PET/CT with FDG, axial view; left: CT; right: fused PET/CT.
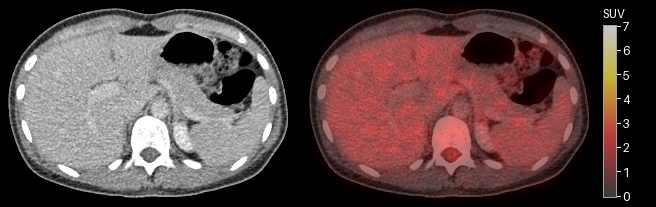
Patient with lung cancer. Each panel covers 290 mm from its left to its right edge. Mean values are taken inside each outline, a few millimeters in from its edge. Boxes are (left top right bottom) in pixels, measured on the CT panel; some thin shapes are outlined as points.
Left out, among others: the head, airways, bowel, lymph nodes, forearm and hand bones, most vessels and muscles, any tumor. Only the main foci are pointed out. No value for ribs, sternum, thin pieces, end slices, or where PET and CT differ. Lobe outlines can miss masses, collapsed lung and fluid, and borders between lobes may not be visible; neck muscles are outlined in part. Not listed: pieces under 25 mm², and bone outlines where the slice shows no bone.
Abdominal level.
Left adrenal gland: (173 110 181 124). Left kidney at (173 124 191 149). The liver is at (24 31 172 167), SUVmean 1.8. The pancreas is at (161 70 231 117), SUVmean 1.6. The spleen is at (190 78 269 164), SUVmean 1.6. Stomach, (159 30 218 72), SUVmean 0.4. The aorta is at (150 101 168 118), SUVmean 1.3. Inferior vena cava (118 98 143 120): SUVmean 1.6. Portal and splenic vein: (90 82 117 98) and (181 108 206 120). Left deep back muscles, (155 165 209 187), SUVmean 0.7. The right deep back muscles are at (99 168 146 187), SUVmean 0.6. The vertebra is at (126 118 172 172), SUVmean 2.2. Right ribs: (25 56 35 69) and (16 85 23 98) and (22 122 31 141) and (110 161 119 169) and (59 165 78 175). Left ribs at (238 34 245 43) and (258 54 268 67) and (270 88 275 103) and (263 124 271 140) and (230 158 245 169) and (184 161 198 167).